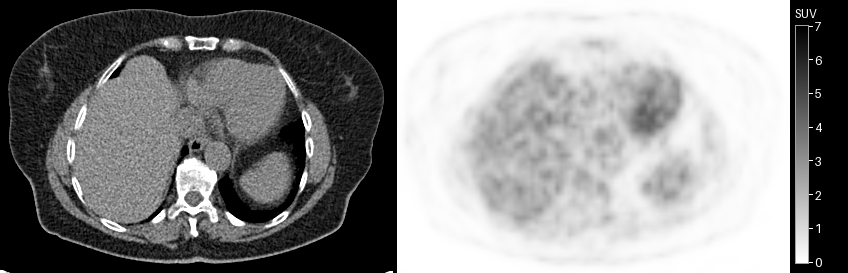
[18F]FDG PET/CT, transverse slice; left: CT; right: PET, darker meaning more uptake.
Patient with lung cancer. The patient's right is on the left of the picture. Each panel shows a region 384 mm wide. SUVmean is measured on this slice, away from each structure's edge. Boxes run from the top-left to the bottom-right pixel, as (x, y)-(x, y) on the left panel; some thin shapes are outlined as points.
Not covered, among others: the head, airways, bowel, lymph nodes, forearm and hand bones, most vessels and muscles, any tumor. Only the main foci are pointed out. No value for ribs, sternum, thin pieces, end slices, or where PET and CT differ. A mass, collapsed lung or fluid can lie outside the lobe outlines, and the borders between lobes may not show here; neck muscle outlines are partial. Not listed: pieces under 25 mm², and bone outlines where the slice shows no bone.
Level of the lung bases and upper abdomen.
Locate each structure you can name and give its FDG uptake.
| Structure | Location | Uptake |
|---|---|---|
| liver | (76, 56)-(179, 222) | SUVmean about 2.2 |
| left lower lobe | outline (225, 177) (226, 177) (229, 181) (230, 183) (230, 187) (234, 192) (236, 198) (246, 209) (249, 211) (259, 212) (260, 213) (264, 213) (266, 214) (266, 216) (263, 220) (251, 220) (250, 219) (260, 220) (263, 218) (262, 216) (257, 217) (256, 215) (253, 215) (252, 216) (250, 215) (245, 215) (244, 216) (248, 219) (243, 219) (236, 216) (234, 213) (229, 209) (219, 188) (220, 180) (222, 179) (225, 181) (227, 180) and (294, 138)-(304, 171) and (271, 196)-(292, 217) | - |
| left upper lobe | (280, 121)-(304, 138) | - |
| spleen | (239, 153)-(289, 202) | SUVmean about 2.0 |
| myocardium | (223, 67)-(286, 140) | SUVmean about 3.0 |
| left ventricle | (248, 73)-(278, 115) | SUVmean about 2.5 |
| right ventricle | (191, 59)-(261, 108) | SUVmean about 1.6 |
| aorta | (205, 143)-(230, 171) | SUVmean about 1.5 |
| inferior vena cava | (176, 112)-(202, 137) | SUVmean about 1.6 |
| left deep back muscles | (197, 218)-(239, 240) | SUVmean about 0.9 |
| right deep back muscles | (145, 216)-(187, 240) | SUVmean about 1.1 |
| sternum | (188, 37)-(217, 49) | - |
| vertebrae (parts of two levels) | (168, 159)-(218, 222) and (190, 218)-(196, 235) | SUVmean about 1.9 |
| right ribs | (97, 58)-(121, 86) and (74, 107)-(85, 129) and (68, 141)-(73, 163) and (73, 178)-(84, 203) and (152, 210)-(166, 222) and (102, 220)-(125, 231) | - |
| left ribs | (280, 70)-(296, 95) and (302, 112)-(310, 131) and (307, 139)-(312, 157) and (299, 172)-(306, 192) and (265, 212)-(287, 226) and (225, 212)-(242, 225) | - |